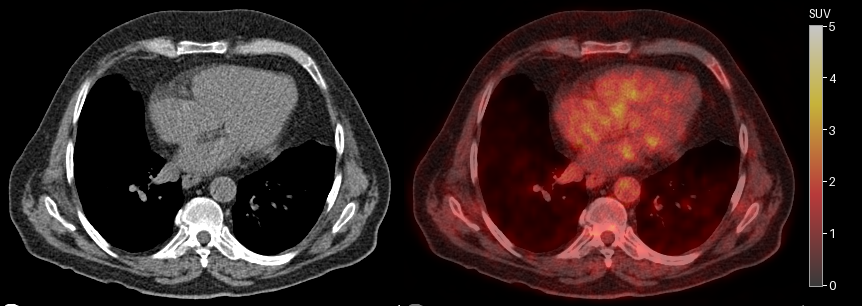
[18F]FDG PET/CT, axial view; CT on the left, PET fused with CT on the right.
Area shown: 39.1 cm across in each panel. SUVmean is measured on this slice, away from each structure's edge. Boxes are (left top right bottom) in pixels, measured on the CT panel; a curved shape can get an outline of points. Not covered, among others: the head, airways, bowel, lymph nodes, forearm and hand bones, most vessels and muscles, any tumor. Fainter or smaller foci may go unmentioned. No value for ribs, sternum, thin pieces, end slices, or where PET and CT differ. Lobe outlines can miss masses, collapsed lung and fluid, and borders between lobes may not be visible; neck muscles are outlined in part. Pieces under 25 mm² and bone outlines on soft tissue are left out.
Chest.
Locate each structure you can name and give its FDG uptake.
The left lower lobe is at (233 163 330 255), SUVmean 0.7. Right lower lobe (74 149 183 252): SUVmean 0.7. The right middle lobe is at (74 76 149 173), SUVmean 0.4. The left upper lobe is at (273 142 335 179), SUVmean 0.2. Myocardium, outline 270,74 283,74 292,79 297,86 297,105 283,135 269,152 261,156 245,156 242,149 258,142 287,104 290,98 287,83 265,85 224,130 217,127 216,120 242,89, SUVmean 1.4. Left atrium, (177 137 238 172), SUVmean 1.7. The right atrium is at (150 91 213 144), SUVmean 1.9. Left ventricle (224 83 289 150): SUVmean 1.6. The right ventricle is at (188 65 270 121), SUVmean 1.9. Aorta, (210 177 236 202), SUVmean 2.0. Left deep back muscles, (210 253 253 278), SUVmean 0.9. Right deep back muscles (154 253 198 275): SUVmean 1.0. Left scapula: (333 203 354 231). Right scapula at (45 198 73 229). Sternum: (178 42 225 53). Vertebrae (parts of three levels) at outline 193,199 209,199 220,206 223,219 218,238 229,246 236,258 228,258 216,245 208,244 211,234 206,228 195,234 198,244 184,245 183,252 173,256 190,238 190,223 184,219 196,223 204,215 202,212 194,216 197,211 203,209 204,213 207,210 204,204 197,202 195,208 187,211 190,218 184,216 and (196 250 209 258) and (201 259 206 265). Right ribs at (73 85 87 122) and (67 143 72 182) and outline 79,213 109,245 109,249 116,256 102,249 94,241 80,221 and outline 181,226 184,226 187,231 184,240 167,257 156,258 154,256 156,253 175,237. Left ribs: (304 57 324 88) and (336 125 343 153) and (327 176 340 212) and outline 224,227 251,253 265,257 292,256 280,264 248,261 239,257 233,246 222,237.